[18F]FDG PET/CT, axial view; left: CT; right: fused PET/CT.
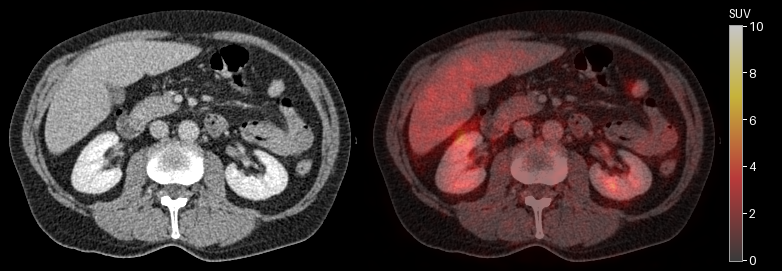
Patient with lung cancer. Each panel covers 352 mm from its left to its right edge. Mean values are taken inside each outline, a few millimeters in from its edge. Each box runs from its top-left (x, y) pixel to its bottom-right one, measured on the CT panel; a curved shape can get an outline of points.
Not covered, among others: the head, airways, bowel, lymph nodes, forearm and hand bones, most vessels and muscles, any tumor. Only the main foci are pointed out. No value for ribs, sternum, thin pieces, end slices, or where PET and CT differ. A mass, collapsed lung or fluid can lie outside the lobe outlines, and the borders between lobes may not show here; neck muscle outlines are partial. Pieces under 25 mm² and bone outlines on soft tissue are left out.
The slice passes through the abdomen.
Structures:
- Gallbladder: (108, 87) to (124, 102)
- Left kidney: (225, 151) to (287, 199); SUVmean 2.3
- Right kidney: (71, 132) to (121, 193); SUVmean 2.7
- Liver: (44, 40) to (198, 154); SUVmean 2.1
- Pancreas: (136, 94) to (178, 119); SUVmean 1.5
- Aorta: (177, 120) to (198, 140); SUVmean 1.7
- Inferior vena cava: (150, 120) to (167, 137); SUVmean 1.5
- Left deep back muscles: (180, 205) to (249, 244); SUVmean 0.8
- Right deep back muscles: (99, 205) to (169, 239); SUVmean 0.8
- Left psoas: (205, 155) to (224, 197); SUVmean 1.0
- Right psoas: (125, 152) to (144, 194); SUVmean 1.2
- Vertebra: (148, 157) to (202, 184) and outline (162, 197) (169, 197) (173, 201) (177, 198) (186, 198) (184, 205) (176, 211) (178, 237) (171, 236) (173, 233) (171, 212) (167, 205) (162, 204)
On PET there is increased uptake at (246, 183) to (250, 189), in or next to the left kidney (peak SUV 4.6 in this picture). On PET there is increased uptake at (91, 129) to (104, 144), in or next to the right kidney (peak SUV 4.8 in this picture).